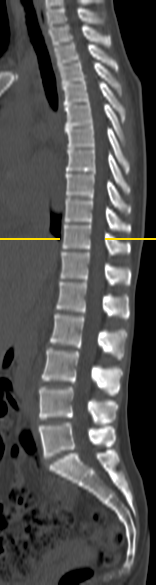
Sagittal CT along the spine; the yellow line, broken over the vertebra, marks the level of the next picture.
The line runs through the body of T11.
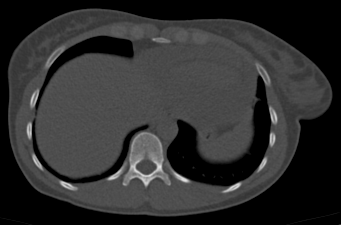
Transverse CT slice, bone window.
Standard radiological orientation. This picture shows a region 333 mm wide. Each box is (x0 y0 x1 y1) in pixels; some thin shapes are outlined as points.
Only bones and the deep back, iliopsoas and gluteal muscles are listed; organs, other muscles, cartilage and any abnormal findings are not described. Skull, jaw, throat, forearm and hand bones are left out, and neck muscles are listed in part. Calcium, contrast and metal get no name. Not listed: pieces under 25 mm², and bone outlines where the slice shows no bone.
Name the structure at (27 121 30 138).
Right 8th rib.
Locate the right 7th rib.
At (30 88 38 107).
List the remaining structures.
Left 7th rib: (270 105 277 123)
Right 11th rib: (107 163 126 180)
Left deep back muscles: (150 182 212 206)
Left 11th rib: (171 171 191 183)
Right 6th rib: (45 45 64 66)
T11 vertebra: (122 132 170 186)
Left 8th rib: (270 132 275 144)
Left 10th rib: (222 182 241 192)
Right deep back muscles: (88 181 143 203)
Left 9th rib: (258 156 266 171)
Left 6th rib: (255 62 269 84)
Right 10th rib: (59 181 77 189)
Right 9th rib: (31 153 41 169)